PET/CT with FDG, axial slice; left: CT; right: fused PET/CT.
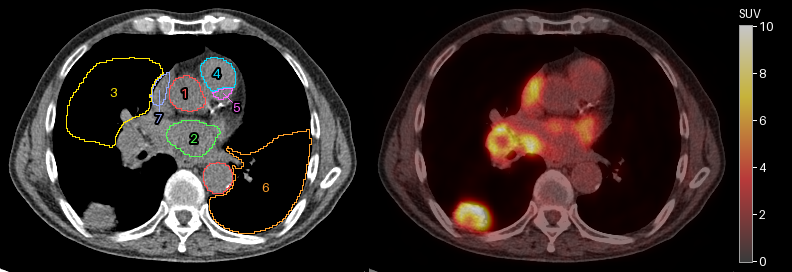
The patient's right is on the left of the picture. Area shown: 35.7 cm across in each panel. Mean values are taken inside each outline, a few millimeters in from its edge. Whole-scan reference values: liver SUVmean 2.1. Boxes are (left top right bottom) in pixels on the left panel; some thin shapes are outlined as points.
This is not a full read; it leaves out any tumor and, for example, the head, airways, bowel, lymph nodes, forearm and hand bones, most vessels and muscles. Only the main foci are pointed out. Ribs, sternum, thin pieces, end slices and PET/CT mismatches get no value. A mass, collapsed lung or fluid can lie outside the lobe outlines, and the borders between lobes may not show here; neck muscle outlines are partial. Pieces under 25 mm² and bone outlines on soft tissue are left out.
Thoracic level.
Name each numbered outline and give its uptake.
1: aorta, mean SUV 1.7, below the liver
2: left atrium, mean SUV 2.7, above the liver
3: middle lobe of the right lung, mean SUV 0.4, well below the liver
4: top of the right ventricular outflow tract or start of the pulmonary artery, mean SUV 1.8, similar to the liver
5: pulmonary artery
6: lower lobe of the left lung, mean SUV 0.4, well below the liver
7: right atrium, mean SUV 6.0, well above the liver
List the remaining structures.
Lower lobe of the right lung: (55 138 175 230); mean SUV 0.5, well below the liver
Upper lobe of the left lung: (201 34 309 153); mean SUV 0.3, well below the liver
Upper lobe of the right lung: outline 120,34 192,35 203,50 176,61 165,73 160,63 149,57 112,57 96,62 78,83 66,105 65,128 74,137 53,145 59,92 70,69 96,43; mean SUV 0.2, well below the liver
Left paraspinal muscles: (189 232 228 253); mean SUV 0.8
Right paraspinal muscles: (143 231 177 250); mean SUV 0.8
Left scapula: (321 167 340 188)
Sternum: (165 19 204 33)
Vertebrae (parts of three levels): (172 171 203 196) and (166 211 177 224) and (189 212 200 225) and (167 223 197 241) and (180 243 185 251)
Right ribs: (61 48 85 76) and (46 105 54 131) and (47 151 57 182) and (61 200 91 236) and outline 162,202 166,206 166,214 153,230 134,238 117,239 124,232 148,222 157,213
Left ribs: (287 55 308 87) and (310 114 319 137) and (307 155 317 184) and (278 200 303 236) and outline 205,205 209,217 221,228 263,240 244,243 215,235 201,218
There is a focus of increased uptake in the right lung field, in or next to the lower lobe of the right lung (peak above the display maximum of SUV 10), at (84 199 124 233). Focal uptake in the chest, right of the midline, next to the lower lobe of the right lung and the middle lobe of the right lung, at (116 120 162 163): SUV up to 9.7 here.